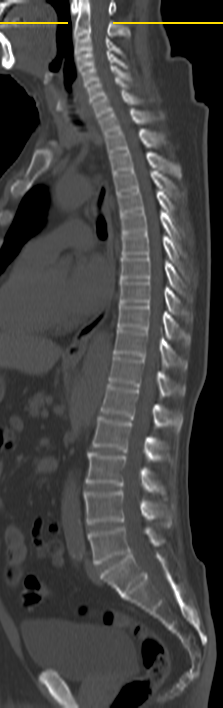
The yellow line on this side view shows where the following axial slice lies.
The line crosses the C2 vertebral body.
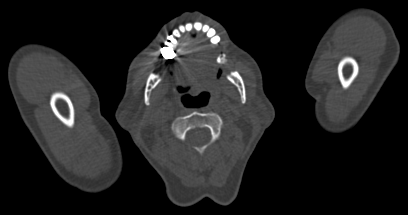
Axial CT, bone window.
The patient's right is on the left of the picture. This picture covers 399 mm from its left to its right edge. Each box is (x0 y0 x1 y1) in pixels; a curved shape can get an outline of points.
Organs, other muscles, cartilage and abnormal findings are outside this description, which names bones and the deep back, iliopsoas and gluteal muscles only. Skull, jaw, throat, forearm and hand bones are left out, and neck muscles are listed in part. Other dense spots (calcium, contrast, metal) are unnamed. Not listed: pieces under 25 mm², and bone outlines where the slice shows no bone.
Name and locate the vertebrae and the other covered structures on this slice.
The C2 vertebra is at (172 112 222 142) and (195 145 207 153). Left humerus: (337 55 358 89). The right humerus is at (50 89 74 128).